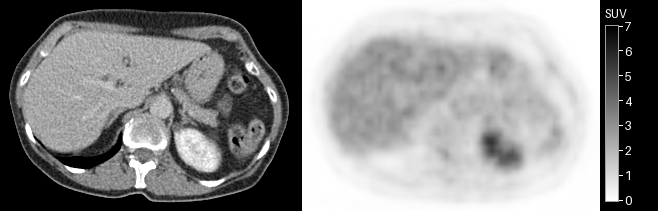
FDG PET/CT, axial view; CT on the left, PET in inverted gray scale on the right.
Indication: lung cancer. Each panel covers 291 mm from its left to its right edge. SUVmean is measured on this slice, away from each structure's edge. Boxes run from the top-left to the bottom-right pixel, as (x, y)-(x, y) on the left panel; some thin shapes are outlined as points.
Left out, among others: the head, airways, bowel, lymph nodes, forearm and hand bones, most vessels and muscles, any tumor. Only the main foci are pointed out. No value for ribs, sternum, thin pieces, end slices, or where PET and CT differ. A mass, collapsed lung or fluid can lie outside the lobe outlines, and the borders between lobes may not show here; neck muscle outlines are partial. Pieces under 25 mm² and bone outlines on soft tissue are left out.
Level of the lung bases and upper abdomen.
Anatomy and uptake:
Left adrenal gland: (180, 110)-(192, 123)
Right adrenal gland: (106, 109)-(123, 128)
Left kidney: (175, 129)-(220, 171); SUVmean 4.1
Liver: (23, 30)-(209, 151); SUVmean 2.5
Right lower lobe: outline (118, 141) (120, 141) (119, 148) (114, 154) (86, 168) (67, 165) (63, 161) (75, 156) (96, 158) (105, 155)
Pancreas: outline (177, 90) (182, 90) (190, 101) (203, 109) (214, 110) (216, 126) (193, 117) (192, 110) (186, 108) (178, 97); SUVmean 1.9
Stomach: (184, 52)-(223, 101); SUVmean 2.1
Aorta: (150, 96)-(172, 118); SUVmean 2.0
Inferior vena cava: (113, 98)-(139, 109)
Portal and splenic vein: (86, 78)-(114, 89)
Left deep back muscles: (147, 169)-(199, 194); SUVmean 1.0
Right deep back muscles: (86, 164)-(134, 188); SUVmean 0.8
Vertebra: (123, 130)-(165, 148) and (130, 159)-(154, 186)
Right ribs: (21, 72)-(29, 83) and (26, 124)-(34, 140) and (64, 166)-(83, 172)
Left ribs: (246, 62)-(257, 74) and (267, 87)-(276, 100) and (258, 141)-(268, 157) and (201, 179)-(223, 186)
Increased uptake in or close to the left kidney lies at (181, 134)-(215, 163); peak SUV 5.6 in this picture.